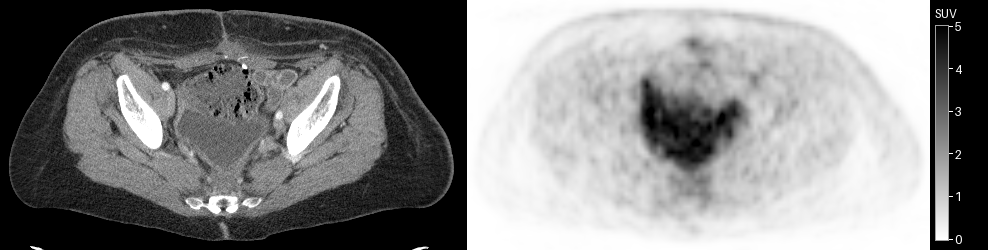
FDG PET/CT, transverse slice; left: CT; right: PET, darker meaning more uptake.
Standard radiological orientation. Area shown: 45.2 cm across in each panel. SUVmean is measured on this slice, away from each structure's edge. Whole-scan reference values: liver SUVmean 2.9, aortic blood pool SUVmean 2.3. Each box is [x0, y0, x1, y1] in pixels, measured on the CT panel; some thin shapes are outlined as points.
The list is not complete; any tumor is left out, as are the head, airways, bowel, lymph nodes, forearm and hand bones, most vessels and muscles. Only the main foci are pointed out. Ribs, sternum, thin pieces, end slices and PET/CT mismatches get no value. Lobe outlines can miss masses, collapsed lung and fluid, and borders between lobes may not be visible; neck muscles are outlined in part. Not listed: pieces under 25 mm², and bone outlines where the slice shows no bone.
The slice passes through the pelvis.
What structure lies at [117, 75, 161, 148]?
Right iliac bone, mean SUV 1.2.
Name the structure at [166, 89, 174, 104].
Right external iliac vein.
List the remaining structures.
Left gluteus medius: [305, 82, 382, 162]; mean SUV 0.8
Bladder: [177, 112, 265, 162]; peak above the display maximum of SUV 5
Right external iliac artery: [162, 82, 168, 90]
Right gluteus medius: [66, 79, 119, 148] and [132, 152, 144, 161]; mean SUV 0.8
Right gluteus maximus: outline 72,142 102,149 156,172 181,194 188,210 175,211 127,188 92,178 80,167; mean SUV 0.8
Left iliopsoas muscle: [282, 60, 338, 116]; mean SUV 1.1
Sacrum: [186, 196, 239, 213] and [240, 197, 261, 207]; mean SUV 1.3
Left iliac bone: [288, 75, 339, 154]; mean SUV 1.2
Left gluteus minimus: outline 352,75 361,79 362,84 354,95 350,113 328,136 317,141 317,135 339,108 343,83; mean SUV 0.9
Left gluteus maximus: [265, 151, 374, 210]; mean SUV 0.8
Right iliopsoas muscle: [114, 57, 168, 114]; mean SUV 1.2
Right gluteus minimus: outline 101,72 110,77 117,110 139,144 117,130 101,105 97,93 97,77; mean SUV 1.0
Left external iliac vein: [274, 119, 284, 128]
Left external iliac artery: [275, 111, 282, 118]
On PET there is increased uptake at [177, 95, 245, 161] and [248, 112, 260, 128], in or next to the bladder (brightest of these: peak above the display maximum of SUV 5).